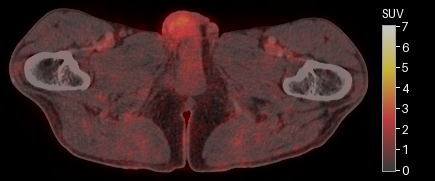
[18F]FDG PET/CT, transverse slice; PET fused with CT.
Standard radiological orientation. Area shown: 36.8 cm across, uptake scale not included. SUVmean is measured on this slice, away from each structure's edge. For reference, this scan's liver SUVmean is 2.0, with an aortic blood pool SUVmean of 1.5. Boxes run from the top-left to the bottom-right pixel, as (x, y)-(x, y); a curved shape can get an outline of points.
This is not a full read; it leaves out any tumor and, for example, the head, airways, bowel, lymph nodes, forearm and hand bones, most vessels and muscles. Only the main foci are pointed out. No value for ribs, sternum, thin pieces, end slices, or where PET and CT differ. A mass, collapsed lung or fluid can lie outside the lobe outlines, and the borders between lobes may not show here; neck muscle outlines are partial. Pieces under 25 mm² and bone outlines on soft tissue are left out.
Level of the upper thighs, below the pelvic bones.
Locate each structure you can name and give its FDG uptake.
Left gluteus maximus, (206, 110)-(325, 163), SUVmean about 0.7. The right gluteus maximus is at (55, 98)-(165, 158), SUVmean about 0.7. The left femur is at (284, 60)-(352, 100), SUVmean about 0.3. Right femur (24, 51)-(89, 90): SUVmean about 0.3.